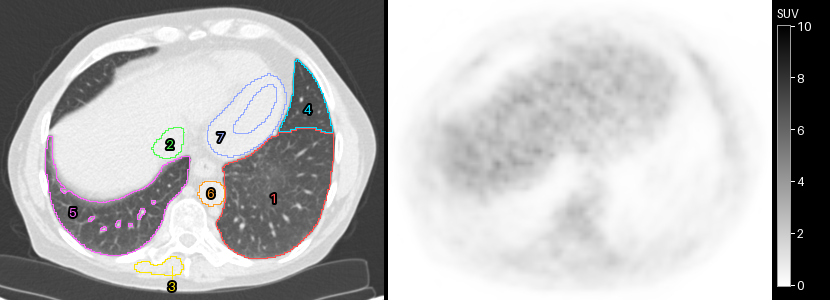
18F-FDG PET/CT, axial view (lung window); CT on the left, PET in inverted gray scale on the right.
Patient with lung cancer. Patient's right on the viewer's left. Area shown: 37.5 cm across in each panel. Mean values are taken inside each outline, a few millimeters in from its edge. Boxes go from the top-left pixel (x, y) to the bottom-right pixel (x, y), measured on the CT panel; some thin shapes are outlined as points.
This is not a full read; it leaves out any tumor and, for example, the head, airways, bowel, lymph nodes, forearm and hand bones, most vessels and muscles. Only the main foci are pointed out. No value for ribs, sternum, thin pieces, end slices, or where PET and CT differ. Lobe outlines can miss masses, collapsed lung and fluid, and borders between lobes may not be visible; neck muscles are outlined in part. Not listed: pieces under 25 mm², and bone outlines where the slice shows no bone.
Lower chest and upper abdomen.
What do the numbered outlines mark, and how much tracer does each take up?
1: left lower lobe, SUVmean 0.3
2: inferior vena cava, SUVmean 1.8
3: right deep back muscles, SUVmean 1.0
4: left upper lobe, SUVmean 0.4
5: right lower lobe, SUVmean 0.5
6: aorta, SUVmean 1.1
7: myocardium, SUVmean 1.2
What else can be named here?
Liver: (54, 67) to (224, 192); SUVmean 2.5
Right middle lobe: outline (148, 47) (158, 50) (119, 67) (113, 83) (98, 97) (50, 126) (57, 102) (80, 73) (116, 51); SUVmean 0.4
Left ventricle: (234, 85) to (275, 132)
Right ventricle: (213, 51) to (267, 94); SUVmean 2.0
Left deep back muscles: (191, 258) to (244, 280); SUVmean 1.1
Vertebrae (parts of two levels): (151, 199) to (223, 266) and (185, 258) to (189, 274); SUVmean 2.0
Right ribs: (73, 59) to (94, 75) and (42, 115) to (49, 141) and (40, 172) to (47, 195) and (60, 230) to (92, 257) and (148, 247) to (154, 254) and (117, 249) to (146, 261)
Left ribs: outline (313, 64) (320, 70) (329, 85) (333, 101) (332, 109) (328, 106) (321, 84) (314, 74) and (334, 135) to (341, 163) and (327, 184) to (335, 206) and outline (208, 233) (222, 247) (250, 261) (251, 264) (242, 265) (226, 261) (208, 242) and (279, 241) to (309, 261)